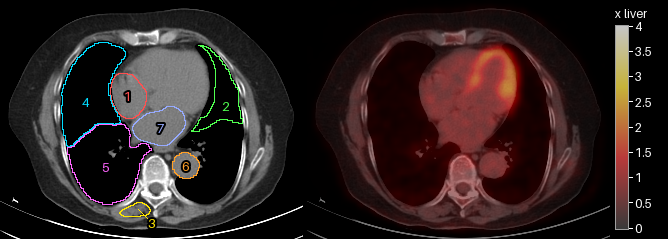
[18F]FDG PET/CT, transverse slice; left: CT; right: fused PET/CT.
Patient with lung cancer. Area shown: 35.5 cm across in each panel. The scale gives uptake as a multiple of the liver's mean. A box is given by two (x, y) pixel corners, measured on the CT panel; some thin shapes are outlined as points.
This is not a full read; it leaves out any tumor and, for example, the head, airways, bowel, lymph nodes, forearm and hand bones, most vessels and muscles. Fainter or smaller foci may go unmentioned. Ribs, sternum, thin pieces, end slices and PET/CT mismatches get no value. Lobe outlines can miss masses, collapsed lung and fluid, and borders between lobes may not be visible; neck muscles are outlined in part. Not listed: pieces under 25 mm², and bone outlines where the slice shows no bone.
Thoracic level.
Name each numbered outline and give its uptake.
1: right atrium, mean uptake 0.8 times the liver's
2: left upper lobe, mean uptake 0.2 times the liver's
3: right deep back muscles, mean uptake 0.4 times the liver's
4: right middle lobe, mean uptake 0.2 times the liver's
5: right lower lobe, mean uptake 0.4 times the liver's
6: aorta, mean uptake 0.8 times the liver's
7: left atrium, mean uptake 0.8 times the liver's
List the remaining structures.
Left lower lobe: (176, 120)-(242, 202); mean uptake 0.3 times the liver's
Myocardium: outline (188, 53) (199, 57) (208, 76) (205, 101) (192, 114) (187, 113) (186, 109) (196, 99) (201, 87) (200, 74) (193, 63) (187, 62) (183, 65) (171, 87) (157, 88) (174, 63); mean uptake 1.6 times the liver's
Left ventricle: (157, 63)-(200, 111); mean uptake 1.0 times the liver's
Right ventricle: (131, 49)-(181, 91); mean uptake 0.8 times the liver's
Left deep back muscles: (160, 202)-(195, 217); mean uptake 0.4 times the liver's
Left scapula: (251, 148)-(263, 168)
Sternum: (132, 32)-(158, 44)
Vertebrae (parts of three levels): outline (152, 156) (158, 156) (162, 159) (166, 165) (167, 176) (166, 178) (164, 169) (158, 164) (148, 167) (145, 172) (146, 180) (149, 182) (147, 184) (149, 194) (147, 194) (142, 193) (145, 183) (143, 165) and (161, 185)-(169, 194) and (142, 194)-(170, 207) and (153, 210)-(157, 216)
Right ribs: (54, 80)-(61, 93) and (55, 105)-(59, 123) and (61, 140)-(69, 171) and (124, 182)-(141, 204)
Left ribs: (220, 54)-(232, 70) and (237, 81)-(244, 97) and (242, 109)-(247, 129) and (233, 146)-(244, 191) and (170, 181)-(179, 197)